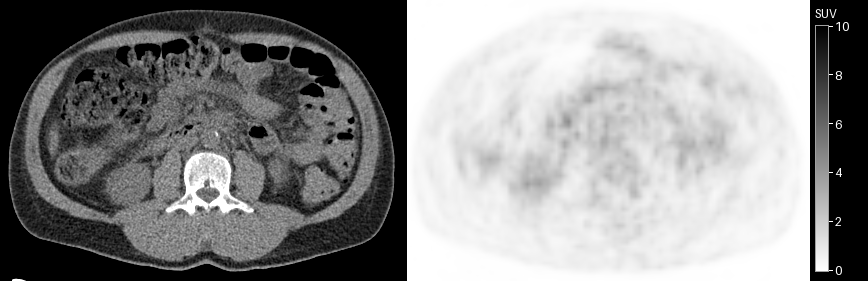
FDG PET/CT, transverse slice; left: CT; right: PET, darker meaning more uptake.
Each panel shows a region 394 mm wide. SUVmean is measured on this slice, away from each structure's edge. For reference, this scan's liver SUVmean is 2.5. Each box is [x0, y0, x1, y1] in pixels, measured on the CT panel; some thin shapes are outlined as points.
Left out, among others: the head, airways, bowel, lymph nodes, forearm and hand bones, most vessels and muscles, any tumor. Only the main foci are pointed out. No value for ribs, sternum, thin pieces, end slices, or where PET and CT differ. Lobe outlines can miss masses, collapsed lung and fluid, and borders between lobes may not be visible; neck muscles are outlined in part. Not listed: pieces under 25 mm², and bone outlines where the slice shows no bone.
The slice passes through the abdomen.
Left kidney at [271, 163, 283, 179]. Right kidney [114, 165, 148, 198]: SUVmean 2.8, similar to the liver. Liver: [51, 129, 57, 147]. The aorta is at [200, 129, 219, 147], SUVmean 2.4, similar to the liver. The inferior vena cava is at [178, 135, 197, 148]. Left deep back muscles, [214, 212, 280, 256], SUVmean 0.8. The right deep back muscles are at [129, 212, 202, 256], SUVmean 0.7. Left psoas, [234, 152, 262, 199], SUVmean 1.0. Right psoas [154, 152, 180, 198]: SUVmean 0.9. Vertebra [166, 152, 253, 211]: SUVmean 2.0.